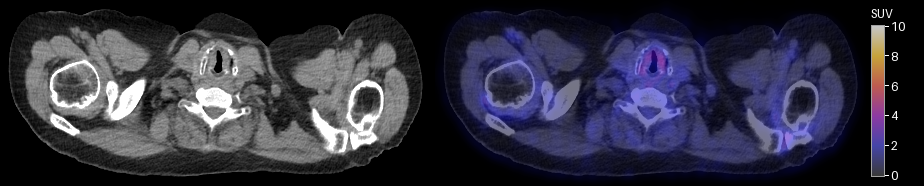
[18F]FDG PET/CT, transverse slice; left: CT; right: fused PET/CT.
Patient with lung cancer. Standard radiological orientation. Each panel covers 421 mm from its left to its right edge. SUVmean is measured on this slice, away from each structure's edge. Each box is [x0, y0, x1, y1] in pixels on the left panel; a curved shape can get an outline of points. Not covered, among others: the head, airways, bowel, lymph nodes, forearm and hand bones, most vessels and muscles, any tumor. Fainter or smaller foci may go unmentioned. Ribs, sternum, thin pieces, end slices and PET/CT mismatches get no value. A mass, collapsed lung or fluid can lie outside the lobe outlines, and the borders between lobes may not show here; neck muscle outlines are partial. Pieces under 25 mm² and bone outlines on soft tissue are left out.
Lower neck.
[{"structure": "right lobe of the thyroid", "location": "[193, 63, 197, 74]"}, {"structure": "left paraspinal muscles (part)", "location": "[217, 123, 248, 148]", "uptake": "mean SUV 1.3"}, {"structure": "right paraspinal muscles (part)", "location": "[174, 116, 202, 144]", "uptake": "mean SUV 1.3"}, {"structure": "left clavicle", "location": "[312, 110, 348, 151]", "uptake": "mean SUV 1.0"}, {"structure": "right clavicle", "location": "[104, 79, 144, 121]", "uptake": "mean SUV 0.8"}, {"structure": "left humerus", "location": "[347, 79, 383, 129]", "uptake": "mean SUV 0.5"}, {"structure": "right humerus", "location": "[50, 60, 100, 108]", "uptake": "mean SUV 0.6"}, {"structure": "left scapula", "location": "[348, 128, 375, 147]", "uptake": "mean SUV 1.9"}, {"structure": "right scapula", "location": "[51, 114, 77, 135] and [104, 83, 119, 113]", "uptake": "mean SUV 1.1"}, {"structure": "cervical vertebrae (parts of two levels)", "location": "[197, 88, 229, 105] and [197, 94, 207, 105] and outline 183,99 200,106 213,120 219,118 227,109 248,107 250,111 237,117 223,118 211,126 198,113 180,106 179,102 and [220, 99, 230, 107]"}]